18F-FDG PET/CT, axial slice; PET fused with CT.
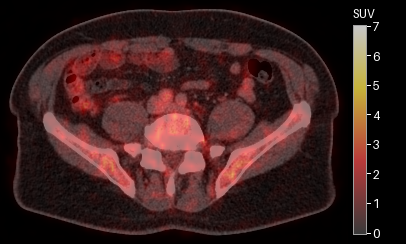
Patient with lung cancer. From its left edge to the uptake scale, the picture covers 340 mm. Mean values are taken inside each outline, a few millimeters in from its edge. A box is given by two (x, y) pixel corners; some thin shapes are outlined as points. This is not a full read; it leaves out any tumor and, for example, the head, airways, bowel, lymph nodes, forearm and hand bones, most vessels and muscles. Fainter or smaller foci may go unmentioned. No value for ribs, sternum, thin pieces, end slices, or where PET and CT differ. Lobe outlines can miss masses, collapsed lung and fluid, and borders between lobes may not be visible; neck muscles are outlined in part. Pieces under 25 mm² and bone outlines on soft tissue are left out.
Lower abdomen, at the iliac crests.
Structures:
- Left common iliac artery: (175, 93)-(186, 106)
- Right common iliac artery: (160, 88)-(171, 101)
- Left common iliac vein: (164, 102)-(182, 110)
- Right common iliac vein: (147, 97)-(163, 113); SUVmean about 1.7
- Left deep back muscles: (178, 174)-(211, 209); SUVmean about 0.8
- Right deep back muscles: (137, 170)-(166, 207); SUVmean about 1.0
- Left gluteus medius: outline (298, 130) (303, 131) (302, 144) (287, 161) (253, 178) (244, 178) (247, 168); SUVmean about 0.8
- Right gluteus medius: outline (49, 136) (56, 137) (94, 165) (100, 175) (90, 175) (64, 161) (47, 143); SUVmean about 0.8
- Left psoas: (207, 101)-(251, 136); SUVmean about 0.9
- Left iliacus: outline (286, 111) (287, 116) (273, 130) (253, 143) (238, 144) (246, 134) (264, 122) (273, 121); SUVmean about 1.0
- Right psoas: (103, 102)-(145, 138); SUVmean about 0.8
- Right iliacus: (61, 119)-(106, 144); SUVmean about 1.1
- Left ilium: outline (300, 101) (307, 102) (310, 107) (308, 123) (261, 153) (243, 170) (236, 183) (217, 198) (215, 182) (232, 151) (250, 147) (273, 133); SUVmean about 2.1
- Right ilium: outline (46, 111) (51, 111) (67, 131) (86, 144) (113, 150) (120, 167) (133, 181) (133, 197) (109, 180) (99, 167) (46, 130) (43, 123); SUVmean about 2.1
- Sacrum: (124, 144)-(160, 161) and (211, 147)-(223, 156) and (191, 153)-(200, 160) and (149, 141)-(163, 147)
- Vertebra: (146, 114)-(202, 149) and (180, 159)-(199, 172) and (146, 161)-(163, 170); SUVmean about 2.3